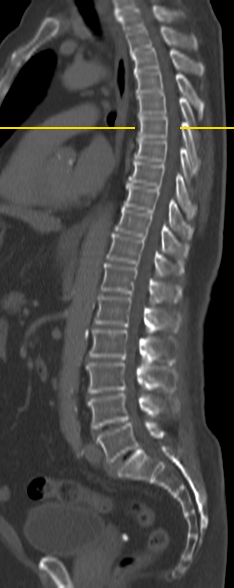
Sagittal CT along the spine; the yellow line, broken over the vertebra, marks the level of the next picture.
The slice is at T6.
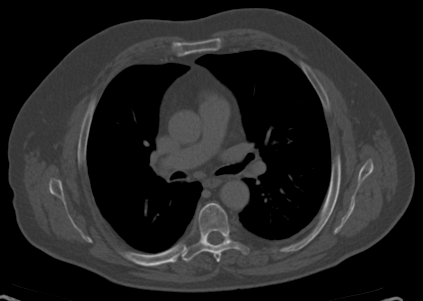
Axial CT, bone window.
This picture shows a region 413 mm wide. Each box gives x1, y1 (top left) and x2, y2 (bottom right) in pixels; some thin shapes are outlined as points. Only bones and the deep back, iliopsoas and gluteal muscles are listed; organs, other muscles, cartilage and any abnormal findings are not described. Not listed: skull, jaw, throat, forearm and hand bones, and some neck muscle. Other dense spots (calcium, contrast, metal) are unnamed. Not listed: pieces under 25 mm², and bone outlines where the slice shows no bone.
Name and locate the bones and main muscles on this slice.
Part of T5: x1=214 y1=253 x2=220 y2=260. T6 vertebra: outline 212,202 225,211 229,238 248,247 248,254 229,247 220,252 201,251 184,260 181,256 187,247 196,244 201,237 198,226 201,208. Left 5th rib: outline 301,62 310,68 319,82 328,99 330,110 324,109 320,96 304,72. Left 6th rib at outline 337,158 339,189 330,215 308,243 296,251 280,251 314,231 331,186 332,165. Right 5th rib at x1=78 y1=101 x2=94 y2=167. Right 6th rib at x1=124 y1=243 x2=186 y2=264. Sternum at x1=178 y1=38 x2=220 y2=54. The left scapula is at outline 369,159 373,165 372,171 356,191 354,207 350,215 335,232 349,209 359,171. The right scapula is at outline 51,179 60,181 68,213 90,241 83,238 75,228 61,199 50,192 49,182. The left deep back muscles are at x1=223 y1=252 x2=262 y2=267. The right deep back muscles are at x1=175 y1=255 x2=213 y2=274.